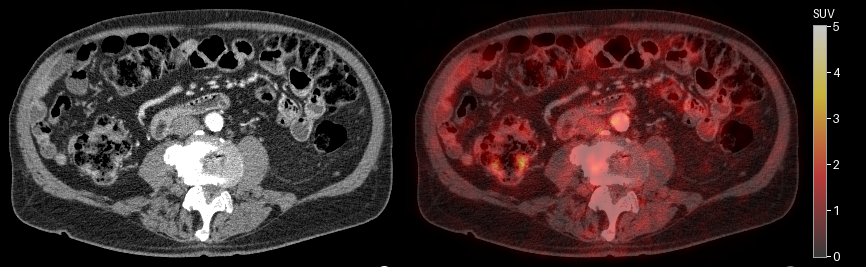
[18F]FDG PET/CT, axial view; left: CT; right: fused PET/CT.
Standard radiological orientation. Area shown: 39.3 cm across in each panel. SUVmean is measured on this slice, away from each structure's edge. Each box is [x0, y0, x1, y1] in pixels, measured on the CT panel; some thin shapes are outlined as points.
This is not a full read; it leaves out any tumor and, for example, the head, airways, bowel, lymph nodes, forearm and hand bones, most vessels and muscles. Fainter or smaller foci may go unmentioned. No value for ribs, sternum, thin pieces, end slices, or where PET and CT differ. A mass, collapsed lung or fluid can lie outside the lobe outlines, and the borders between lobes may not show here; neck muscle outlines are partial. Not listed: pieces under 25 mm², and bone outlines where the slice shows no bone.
Abdominal level.
Structures:
- Aorta: [204, 112, 222, 130]; SUVmean about 2.0
- Inferior vena cava: [173, 117, 198, 135]; SUVmean about 1.7
- Left deep back muscles: [213, 202, 266, 239]; SUVmean about 1.0
- Right deep back muscles: [141, 203, 195, 239]; SUVmean about 0.7
- Left psoas: [239, 137, 266, 188]; SUVmean about 0.8
- Right psoas: [141, 146, 171, 187]; SUVmean about 0.9
- Vertebrae (parts of two levels): [175, 143, 217, 184] and [183, 186, 200, 208] and [221, 191, 232, 212] and outline 199,192 202,192 207,206 216,197 220,197 225,206 223,210 212,213 205,239 196,235 203,227 204,220 192,205; SUVmean about 1.0